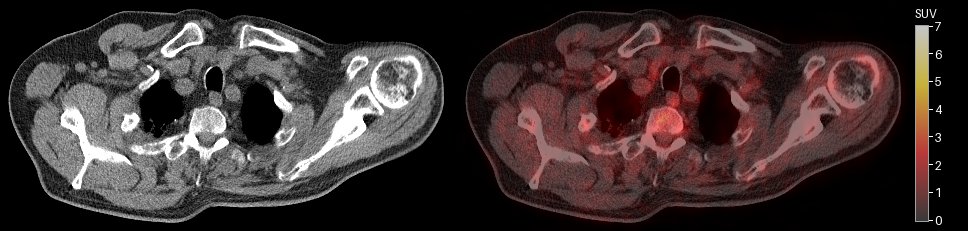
[18F]FDG PET/CT, axial view; CT on the left, PET fused with CT on the right.
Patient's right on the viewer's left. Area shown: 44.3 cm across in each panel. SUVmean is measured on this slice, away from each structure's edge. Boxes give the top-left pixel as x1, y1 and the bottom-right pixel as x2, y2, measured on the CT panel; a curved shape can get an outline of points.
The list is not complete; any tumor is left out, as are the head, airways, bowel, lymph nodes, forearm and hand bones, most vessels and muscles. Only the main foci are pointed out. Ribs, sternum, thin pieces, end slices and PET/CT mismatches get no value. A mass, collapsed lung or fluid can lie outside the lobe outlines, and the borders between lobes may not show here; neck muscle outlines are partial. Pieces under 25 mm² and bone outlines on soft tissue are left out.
Level of the thoracic inlet.
| Structure | Location | Uptake |
|---|---|---|
| left upper lobe | x1=243 y1=86 x2=280 y2=142 | SUVmean 0.3 |
| right upper lobe | x1=141 y1=82 x2=180 y2=133 | SUVmean 0.6 |
| left thyroid lobe | x1=222 y1=53 x2=232 y2=67 | - |
| right thyroid lobe | x1=209 y1=56 x2=221 y2=65 | - |
| left deep back muscles | x1=207 y1=154 x2=242 y2=184 | SUVmean 0.6 |
| right deep back muscles | x1=166 y1=152 x2=197 y2=184 | SUVmean 0.9 |
| left clavicle | x1=240 y1=25 x2=299 y2=51 | SUVmean 0.6 |
| right clavicle | x1=161 y1=23 x2=202 y2=56 | SUVmean 0.6 |
| left humerus | x1=369 y1=55 x2=422 y2=109 | SUVmean 0.8 |
| left scapula | outline 354,84 369,86 383,112 367,113 363,118 366,130 360,137 333,149 311,163 306,171 288,179 291,174 288,171 299,159 307,158 326,143 331,133 330,125 341,116 342,104 352,94 and x1=347 y1=56 x2=367 y2=81 and x1=278 y1=172 x2=284 y2=179 | SUVmean 0.9 |
| right scapula | outline 71,104 77,106 83,115 89,138 127,161 93,160 78,188 73,186 73,180 83,161 79,142 77,136 61,124 61,116 | SUVmean 1.0 |
| vertebrae (parts of two levels) | x1=190 y1=106 x2=225 y2=131 and x1=184 y1=132 x2=197 y2=144 and x1=215 y1=139 x2=226 y2=144 and x1=190 y1=142 x2=228 y2=164 and x1=166 y1=142 x2=186 y2=159 and x1=232 y1=151 x2=242 y2=161 | SUVmean 2.2 |
| right ribs | x1=140 y1=71 x2=159 y2=90 and x1=121 y1=114 x2=139 y2=130 and outline 181,134 159,153 146,153 145,151 140,153 132,148 133,146 152,145 | - |
| left ribs | x1=275 y1=91 x2=291 y2=111 and x1=275 y1=129 x2=294 y2=145 | - |